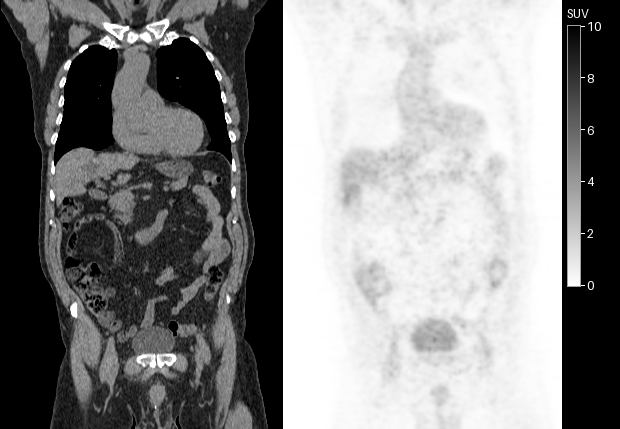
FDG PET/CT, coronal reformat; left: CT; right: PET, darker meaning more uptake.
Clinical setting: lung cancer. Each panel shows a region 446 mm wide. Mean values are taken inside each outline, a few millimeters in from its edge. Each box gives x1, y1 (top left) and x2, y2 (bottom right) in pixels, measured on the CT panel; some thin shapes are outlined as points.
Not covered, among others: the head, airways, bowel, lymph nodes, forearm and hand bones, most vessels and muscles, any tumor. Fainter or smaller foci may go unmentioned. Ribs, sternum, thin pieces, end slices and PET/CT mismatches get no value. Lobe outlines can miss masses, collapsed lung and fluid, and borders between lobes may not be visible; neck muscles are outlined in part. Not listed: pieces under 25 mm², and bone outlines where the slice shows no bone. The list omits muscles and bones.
The plane lies in the middle of the trunk.
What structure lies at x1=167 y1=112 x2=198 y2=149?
Left ventricle, SUVmean 1.4, below the liver.
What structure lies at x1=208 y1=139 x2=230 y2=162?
Left lower lobe.
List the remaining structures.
Stomach: x1=156 y1=159 x2=193 y2=179; SUVmean 1.4, below the liver
Right ventricle: x1=140 y1=131 x2=161 y2=154; SUVmean 1.3, below the liver
Left external iliac or femoral artery: x1=196 y1=333 x2=210 y2=362; SUVmean 1.8, below the liver
Right femoral vein: x1=107 y1=348 x2=117 y2=377; SUVmean 1.5, below the liver
Aorta: x1=114 y1=54 x2=149 y2=130; SUVmean 1.5, below the liver
Right lower lobe: outline 84,133 92,135 98,141 106,142 108,145 101,149 92,149 83,145 72,147 61,154 54,164 56,142 67,139 72,135 83,135; SUVmean 0.5, well below the liver
Left upper lobe: x1=157 y1=39 x2=227 y2=141; SUVmean 0.3, well below the liver
Right atrium: x1=111 y1=112 x2=142 y2=153; SUVmean 1.2, below the liver
Pancreas: x1=109 y1=193 x2=132 y2=222 and x1=170 y1=178 x2=186 y2=190; SUVmean 1.2, below the liver
Urinary bladder: x1=132 y1=330 x2=173 y2=351; peak SUV 4.5 in this picture
Main pulmonary artery: x1=142 y1=88 x2=165 y2=117; SUVmean 1.2, below the liver
Right upper lobe: x1=65 y1=47 x2=116 y2=102; SUVmean 0.3, well below the liver
Inferior vena cava: x1=124 y1=154 x2=133 y2=156
Myocardium: x1=155 y1=107 x2=204 y2=154; SUVmean 1.5, below the liver
Right external iliac or femoral artery: x1=100 y1=337 x2=113 y2=379; SUVmean 1.5, below the liver
Portal and splenic vein: x1=119 y1=191 x2=132 y2=198 and x1=104 y1=174 x2=109 y2=179 and x1=162 y1=187 x2=168 y2=190
Left femoral vein: x1=194 y1=348 x2=202 y2=366
Right middle lobe: x1=57 y1=94 x2=111 y2=143; SUVmean 0.4, well below the liver
Liver: x1=56 y1=148 x2=139 y2=205; SUVmean 2.2
On PET there is increased uptake at x1=150 y1=337 x2=152 y2=340, in or next to the urinary bladder (peak SUV 4.5 in this picture).